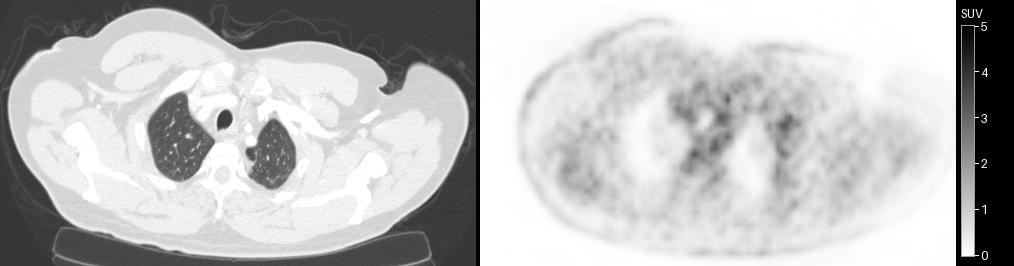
18F-FDG PET/CT, axial slice (lung window); left: CT; right: PET, darker meaning more uptake.
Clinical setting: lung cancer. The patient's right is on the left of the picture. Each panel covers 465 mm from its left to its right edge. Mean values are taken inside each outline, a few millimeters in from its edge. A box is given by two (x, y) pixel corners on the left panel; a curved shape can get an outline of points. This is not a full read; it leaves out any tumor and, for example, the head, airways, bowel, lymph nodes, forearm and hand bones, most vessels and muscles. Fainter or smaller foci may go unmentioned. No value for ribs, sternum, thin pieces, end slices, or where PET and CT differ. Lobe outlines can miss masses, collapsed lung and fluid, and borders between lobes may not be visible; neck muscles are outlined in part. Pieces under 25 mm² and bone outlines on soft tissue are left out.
The slice passes through the chest.
On this slice:
- Left upper lobe: (246, 119)-(295, 189); SUVmean 0.3
- Right upper lobe: (147, 92)-(214, 181); SUVmean 0.3
- Left deep back muscles: (226, 192)-(255, 217); SUVmean 0.8
- Right deep back muscles: (183, 189)-(215, 215); SUVmean 0.8
- Left clavicle: (252, 77)-(271, 94); SUVmean 1.8
- Right clavicle: (200, 71)-(215, 87)
- Left humerus: (375, 154)-(385, 163)
- Left scapula: outline (372, 153) (385, 164) (386, 170) (367, 181) (370, 200) (359, 222) (348, 223) (356, 207) (356, 201) (350, 195) (314, 206) (293, 206) (300, 201) (342, 190) (351, 173); SUVmean 1.1
- Right scapula: outline (74, 124) (85, 127) (101, 164) (132, 183) (97, 174) (93, 182) (99, 201) (84, 197) (89, 182) (78, 165) (80, 153) (64, 137) (66, 129); SUVmean 1.2
- Sternum: (215, 62)-(234, 75)
- Vertebrae (parts of two levels): (210, 142)-(239, 157) and outline (213, 159) (235, 161) (235, 177) (249, 187) (248, 192) (230, 189) (223, 196) (220, 215) (216, 215) (220, 206) (215, 192) (209, 186) (195, 183) (209, 177)
- Right ribs: outline (189, 72) (195, 74) (195, 77) (188, 88) (159, 98) (167, 87) and (136, 125)-(143, 149) and (203, 160)-(209, 170) and (150, 176)-(175, 189)
- Left ribs: (278, 111)-(297, 134) and (296, 161)-(306, 175) and (238, 163)-(243, 174) and (270, 193)-(292, 201)